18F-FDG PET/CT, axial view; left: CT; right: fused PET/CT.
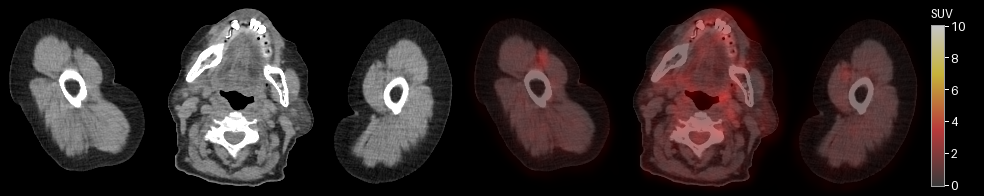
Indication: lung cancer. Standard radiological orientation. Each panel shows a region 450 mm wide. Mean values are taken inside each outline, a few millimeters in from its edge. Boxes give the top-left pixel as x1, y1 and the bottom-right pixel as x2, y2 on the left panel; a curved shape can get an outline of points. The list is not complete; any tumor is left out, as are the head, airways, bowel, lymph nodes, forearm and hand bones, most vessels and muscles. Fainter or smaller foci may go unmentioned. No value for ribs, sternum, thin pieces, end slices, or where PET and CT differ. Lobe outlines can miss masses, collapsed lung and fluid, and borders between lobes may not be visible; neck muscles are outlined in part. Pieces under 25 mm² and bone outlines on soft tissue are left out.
Level of the upper cervical spine.
[{"structure": "left humerus", "location": "x1=384 y1=76 x2=407 y2=113", "uptake": "mean SUV 0.5"}, {"structure": "right humerus", "location": "x1=59 y1=69 x2=86 y2=106", "uptake": "mean SUV 0.6"}, {"structure": "cervical vertebrae (parts of two levels)", "location": "x1=230 y1=112 x2=241 y2=117 and x1=208 y1=118 x2=257 y2=155", "uptake": "mean SUV 1.7"}]